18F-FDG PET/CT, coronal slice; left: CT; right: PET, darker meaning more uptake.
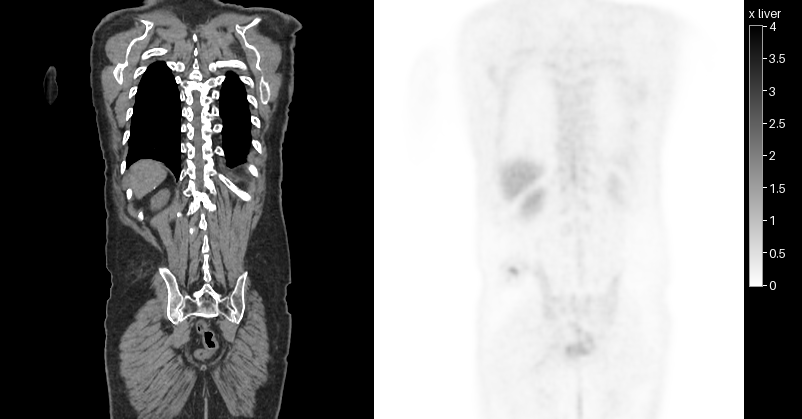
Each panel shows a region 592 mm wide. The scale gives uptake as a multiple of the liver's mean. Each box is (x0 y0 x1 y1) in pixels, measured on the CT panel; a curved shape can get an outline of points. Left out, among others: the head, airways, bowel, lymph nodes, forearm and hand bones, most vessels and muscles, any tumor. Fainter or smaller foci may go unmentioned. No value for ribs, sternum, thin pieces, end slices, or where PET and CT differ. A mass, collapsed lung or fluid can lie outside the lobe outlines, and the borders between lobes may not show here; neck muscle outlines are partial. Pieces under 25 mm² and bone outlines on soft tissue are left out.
The plane lies in the back part of the trunk.
[{"structure": "right kidney", "location": "(150 190 168 208)", "uptake": "mean uptake 1.0 times the liver's"}, {"structure": "liver", "location": "(129 160 166 198)", "uptake": "mean uptake on this slice 0.9 times the whole liver's mean"}, {"structure": "left lower lobe", "location": "(220 75 249 167)", "uptake": "mean uptake 0.2 times the liver's"}, {"structure": "right lower lobe", "location": "(126 63 180 179)", "uptake": "mean uptake 0.2 times the liver's"}, {"structure": "left deep back muscles", "location": "(208 189 247 291) and (198 29 217 77)", "uptake": "mean uptake 0.2 times the liver's"}, {"structure": "right deep back muscles", "location": "(168 217 202 288) and (174 31 193 66)", "uptake": "mean uptake 0.2 times the liver's"}, {"structure": "left gluteus maximus", "location": "(215 293 266 412)", "uptake": "mean uptake 0.2 times the liver's"}, {"structure": "right gluteus maximus", "location": "(120 300 193 418)", "uptake": "mean uptake 0.2 times the liver's"}, {"structure": "left gluteus medius", "location": "(247 281 251 291)"}, {"structure": "right gluteus medius", "location": "(152 272 166 311)", "uptake": "mean uptake 0.2 times the liver's"}, {"structure": "left ilium", "location": "(231 271 247 323)", "uptake": "mean uptake 0.4 times the liver's"}, {"structure": "right ilium", "location": "(158 268 182 324)", "uptake": "mean uptake 0.5 times the liver's"}, {"structure": "sacrum", "location": "(179 284 233 321)", "uptake": "mean uptake 0.4 times the liver's"}, {"structure": "left scapula", "location": "outline 255,19 258,19 258,21 246,29 244,37 247,43 252,45 258,53 258,65 265,75 264,81 269,89 266,103 261,102 261,72 256,66 257,56 251,47 246,46 244,38 237,30 237,25 245,28", "uptake": "mean uptake 0.4 times the liver's"}, {"structure": "right scapula", "location": "outline 144,21 151,23 149,33 142,40 136,40 131,45 127,54 127,63 122,72 122,81 119,83 115,78 115,67 118,63 126,61 126,51 132,40 144,34 146,28", "uptake": "mean uptake 0.5 times the liver's"}, {"structure": "vertebrae (parts of 15 levels)", "location": "(193 35 196 40) and (194 48 196 55) and (193 59 198 68) and (177 62 184 71) and (208 63 214 71) and (188 70 202 80) and (181 79 215 94) and (186 91 192 103) and (200 94 211 107) and (202 107 212 125) and (187 108 192 121) and (187 125 193 138) and (203 125 212 146) and (203 142 213 163) and (188 144 194 157) and (187 161 194 178) and (204 164 215 187) and (185 180 211 210) and (209 182 216 194) and (186 202 193 214) and (212 204 215 210) and (178 212 183 216) and (198 214 206 229) and (190 229 192 233) and (203 236 207 251) and (203 255 207 267) and (203 270 211 280)", "uptake": "mean uptake 0.5 times the liver's"}, {"structure": "right ribs", "location": "(141 48 166 59) and (167 62 176 69) and (134 67 144 78) and (176 76 181 83) and (129 88 136 97) and (180 91 184 100) and (182 107 186 116) and (126 108 131 121) and (181 125 186 131) and (122 130 128 144) and (181 144 185 151) and (120 161 125 173) and (180 170 185 179) and (126 189 130 200) and (138 212 143 220)"}, {"structure": "left ribs", "location": "(216 60 246 69) and (214 76 223 84) and (242 78 254 87) and (211 91 218 99) and (248 97 256 107) and (211 107 218 116) and (252 117 260 128) and (213 125 220 132) and (254 141 261 153) and (214 147 222 154) and (251 166 257 176) and (219 174 235 191) and (237 192 251 200)"}]